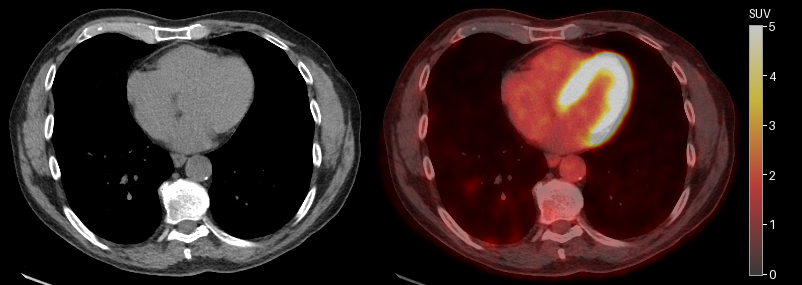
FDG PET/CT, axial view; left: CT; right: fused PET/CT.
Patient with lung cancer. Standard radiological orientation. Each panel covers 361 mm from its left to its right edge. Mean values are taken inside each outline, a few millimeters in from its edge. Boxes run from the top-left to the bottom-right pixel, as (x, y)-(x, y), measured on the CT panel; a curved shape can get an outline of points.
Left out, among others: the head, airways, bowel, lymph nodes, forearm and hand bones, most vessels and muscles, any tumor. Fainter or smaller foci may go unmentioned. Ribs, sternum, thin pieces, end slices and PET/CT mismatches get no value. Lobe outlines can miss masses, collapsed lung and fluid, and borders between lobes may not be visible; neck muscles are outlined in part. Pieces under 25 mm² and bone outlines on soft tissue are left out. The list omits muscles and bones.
The slice passes through the chest.
| Structure | Location | Uptake |
|---|---|---|
| left lower lobe | (208, 97)-(313, 237) | SUVmean 0.5 |
| right lower lobe | (54, 121)-(172, 243) | SUVmean 0.6 |
| right middle lobe | (53, 34)-(155, 139) | SUVmean 0.3 |
| left upper lobe | outline (240, 32) (256, 35) (283, 50) (300, 72) (306, 96) (277, 103) (267, 113) (251, 120) (261, 98) (258, 93) (262, 84) (260, 79) (264, 76) (259, 73) (260, 66) (248, 51) (242, 51) (239, 46) (211, 42) (214, 38) | SUVmean 0.3 |
| myocardium | outline (236, 55) (244, 57) (251, 65) (256, 91) (242, 122) (231, 132) (221, 135) (216, 132) (233, 117) (244, 99) (247, 80) (243, 70) (236, 64) (228, 64) (202, 92) (183, 97) (183, 93) (218, 60) | above SUV 5, the top of the scale |
| left atrium | (167, 114)-(214, 151) | SUVmean 1.7 |
| right atrium | (124, 70)-(173, 137) | SUVmean 1.7 |
| left ventricle | (181, 64)-(246, 132) | SUVmean 2.8 |
| right ventricle | (153, 46)-(221, 96) | SUVmean 1.9 |
| aorta | (185, 155)-(212, 180) | SUVmean 1.8 |